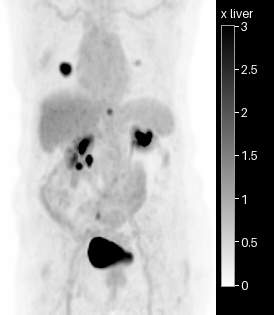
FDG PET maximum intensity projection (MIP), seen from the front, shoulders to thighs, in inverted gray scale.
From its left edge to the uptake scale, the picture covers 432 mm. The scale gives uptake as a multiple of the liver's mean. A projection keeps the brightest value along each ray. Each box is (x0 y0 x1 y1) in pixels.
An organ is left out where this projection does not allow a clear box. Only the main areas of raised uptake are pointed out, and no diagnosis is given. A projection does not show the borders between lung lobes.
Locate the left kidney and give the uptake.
At (126 124 163 155); peak above the display maximum of 3 x liver.
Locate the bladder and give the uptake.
At (86 237 133 270); peak above the display maximum of 3 x liver.
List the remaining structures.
Right kidney: (62 127 97 178); peak above the display maximum of 3 x liver
Spleen: (120 99 173 138); around 0.7 on the scale as projected
Liver: (37 93 111 155); around 1.1 on the scale as projected
There is a focus of increased uptake in the right lung field, in or next to the middle lobe of the right lung (peak above the display maximum of 3 x liver), at (59 63 72 78).